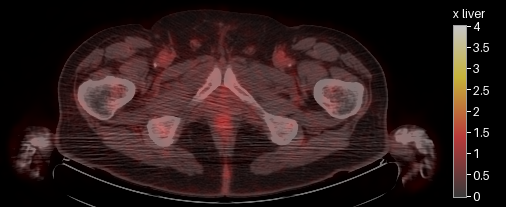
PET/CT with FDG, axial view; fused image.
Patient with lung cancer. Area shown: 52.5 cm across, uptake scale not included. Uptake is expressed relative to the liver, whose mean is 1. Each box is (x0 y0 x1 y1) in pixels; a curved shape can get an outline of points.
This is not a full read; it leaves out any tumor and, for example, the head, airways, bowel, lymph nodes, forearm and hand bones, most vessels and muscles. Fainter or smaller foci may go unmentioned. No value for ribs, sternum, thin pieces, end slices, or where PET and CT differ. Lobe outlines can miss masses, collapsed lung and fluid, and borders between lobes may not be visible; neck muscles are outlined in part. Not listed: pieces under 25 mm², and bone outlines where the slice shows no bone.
Pelvic level.
Structures:
Left gluteus maximus: (253 128 350 174); mean uptake 0.3 times the liver's
Right gluteus maximus: outline 98,125 122,129 157,149 181,150 192,157 199,170 187,173 124,154 99,138 94,128; mean uptake 0.3 times the liver's
Left iliopsoas: (299 61 323 79); mean uptake 0.3 times the liver's
Right iliopsoas: (122 57 147 77); mean uptake 0.4 times the liver's
Left ischium and pubic bone: outline 229,67 239,85 263,111 295,121 297,130 288,143 281,145 274,142 264,120 224,84 224,75; mean uptake 0.4 times the liver's
Right ischium: (147 116 179 146); mean uptake 0.6 times the liver's
Right pubic bone: (193 68 220 102); mean uptake 0.6 times the liver's
Left femur: (313 79 364 118); mean uptake 0.3 times the liver's
Right femur: (78 76 135 119); mean uptake 0.3 times the liver's